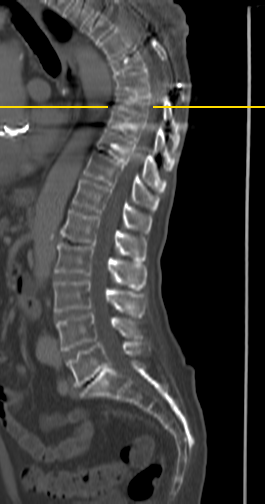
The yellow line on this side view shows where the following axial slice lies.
The line runs through the body of T8.
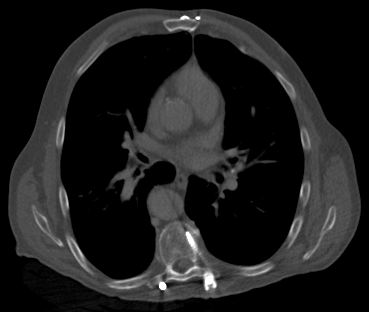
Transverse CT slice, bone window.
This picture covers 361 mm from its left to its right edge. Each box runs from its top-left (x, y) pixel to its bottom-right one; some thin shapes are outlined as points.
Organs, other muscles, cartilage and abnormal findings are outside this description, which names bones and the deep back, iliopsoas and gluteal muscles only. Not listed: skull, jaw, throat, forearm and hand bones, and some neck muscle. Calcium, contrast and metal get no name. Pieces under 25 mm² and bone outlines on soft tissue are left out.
Part of T6 at (163, 267) to (195, 281). The T8 vertebra is at (158, 223) to (201, 268) and (188, 265) to (216, 278) and (174, 279) to (187, 281). Sternum: (163, 16) to (198, 31). The left scapula is at outline (331, 206) (335, 207) (336, 212) (333, 225) (323, 235) (316, 249) (307, 258) (303, 258) (316, 244). The right scapula is at outline (33, 207) (45, 217) (51, 232) (62, 242) (62, 245) (57, 244) (39, 227) (33, 214). Right paraspinal muscles at (146, 294) to (154, 299). Right ribs: (77, 49) to (102, 74) and (57, 118) to (64, 148) and (60, 188) to (68, 217) and (66, 235) to (93, 274) and (109, 272) to (152, 288). The left ribs are at (275, 72) to (294, 99) and (300, 128) to (310, 150) and (300, 181) to (310, 207) and (288, 217) to (302, 247) and (240, 263) to (271, 276).